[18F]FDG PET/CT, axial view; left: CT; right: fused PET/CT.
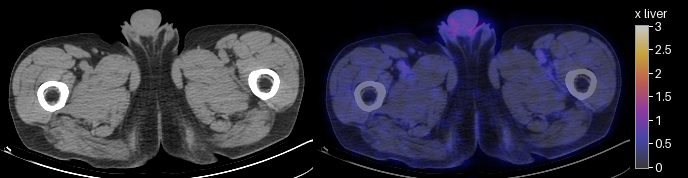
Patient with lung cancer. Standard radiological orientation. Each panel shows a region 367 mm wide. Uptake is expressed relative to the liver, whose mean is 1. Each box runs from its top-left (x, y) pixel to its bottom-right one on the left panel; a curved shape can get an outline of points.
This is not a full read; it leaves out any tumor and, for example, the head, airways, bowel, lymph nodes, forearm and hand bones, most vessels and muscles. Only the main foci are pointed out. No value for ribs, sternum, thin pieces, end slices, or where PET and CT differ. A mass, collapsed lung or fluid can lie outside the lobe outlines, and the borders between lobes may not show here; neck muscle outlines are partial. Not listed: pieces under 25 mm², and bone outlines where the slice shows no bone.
Upper thighs.
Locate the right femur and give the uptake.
At (37, 81) to (68, 111); mean uptake 0.2 times the liver's.
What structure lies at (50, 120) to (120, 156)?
Right gluteus maximus, mean uptake 0.3 times the liver's.
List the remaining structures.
Left gluteus maximus: (218, 108) to (269, 145); mean uptake 0.2 times the liver's
Left femur: (248, 69) to (279, 99); mean uptake 0.2 times the liver's